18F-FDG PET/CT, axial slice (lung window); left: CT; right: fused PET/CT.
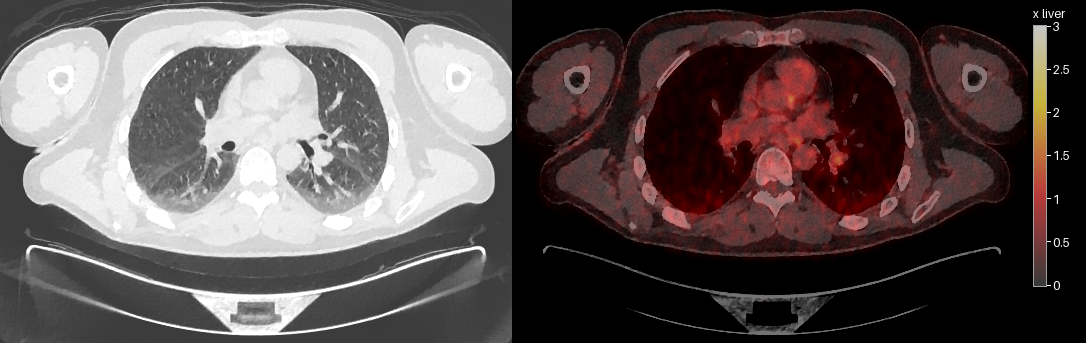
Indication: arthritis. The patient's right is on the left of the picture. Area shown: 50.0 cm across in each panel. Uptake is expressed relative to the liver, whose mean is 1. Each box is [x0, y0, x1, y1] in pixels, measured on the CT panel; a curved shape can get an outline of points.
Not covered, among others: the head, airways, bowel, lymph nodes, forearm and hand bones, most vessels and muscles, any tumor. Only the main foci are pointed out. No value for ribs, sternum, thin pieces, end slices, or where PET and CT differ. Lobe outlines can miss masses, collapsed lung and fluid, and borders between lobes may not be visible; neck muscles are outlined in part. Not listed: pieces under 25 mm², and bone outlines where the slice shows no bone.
Chest.
| Structure | Location | Uptake |
|---|---|---|
| left lower lobe | [287, 157, 375, 214] | mean uptake 0.4 times the liver's |
| right lower lobe | [138, 149, 238, 214] | mean uptake 0.4 times the liver's |
| right middle lobe | [156, 122, 171, 134] | - |
| left upper lobe | [285, 45, 389, 185] | mean uptake 0.2 times the liver's |
| right upper lobe | [127, 45, 260, 184] | mean uptake 0.2 times the liver's |
| right atrium | [228, 78, 239, 94] | - |
| aorta | [241, 82, 277, 110] and [276, 145, 301, 170] | mean uptake 0.8 times the liver's |
| main pulmonary artery | [260, 56, 297, 94] | mean uptake 0.8 times the liver's |
| pulmonary artery | [209, 115, 262, 143] | mean uptake 0.8 times the liver's |
| left deep back muscles | [266, 204, 310, 234] | mean uptake 0.3 times the liver's |
| right deep back muscles | [209, 204, 254, 234] | mean uptake 0.4 times the liver's |
| left humerus | [447, 63, 470, 91] | mean uptake 0.1 times the liver's |
| right humerus | [47, 65, 74, 93] | mean uptake 0.1 times the liver's |
| left scapula | [396, 192, 421, 220] | - |
| sternum | [238, 30, 276, 45] | - |
| vertebra | [239, 149, 275, 185] and [238, 194, 278, 216] | mean uptake 0.7 times the liver's |
| right ribs | [141, 50, 173, 86] and [120, 115, 130, 142] and [118, 156, 128, 177] and [126, 184, 139, 203] and [146, 207, 173, 226] | - |
| left ribs | [351, 55, 377, 85] and [389, 118, 397, 146] and [381, 166, 393, 189] and [365, 198, 380, 216] and [323, 215, 351, 229] | - |